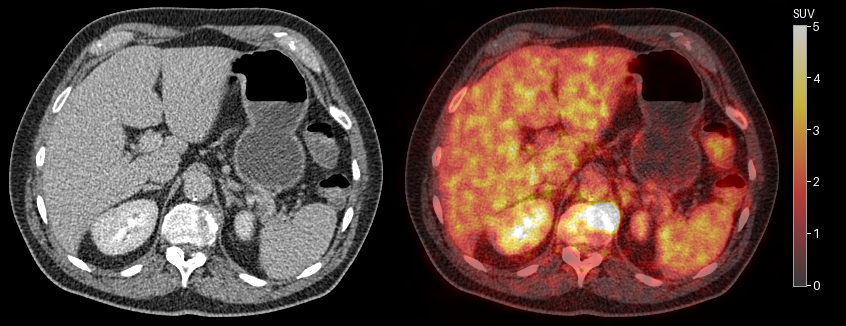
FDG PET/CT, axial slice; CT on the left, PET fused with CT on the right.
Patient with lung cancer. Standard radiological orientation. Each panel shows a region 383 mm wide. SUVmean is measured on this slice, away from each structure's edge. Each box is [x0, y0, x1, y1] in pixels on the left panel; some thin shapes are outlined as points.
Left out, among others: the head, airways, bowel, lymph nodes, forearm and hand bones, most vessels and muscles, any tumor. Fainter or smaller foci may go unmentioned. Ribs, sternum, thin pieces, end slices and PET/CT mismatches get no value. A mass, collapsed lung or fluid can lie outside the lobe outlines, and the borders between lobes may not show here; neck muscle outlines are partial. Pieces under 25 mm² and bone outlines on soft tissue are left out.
Abdomen.
Left adrenal gland: [222, 183, 241, 205]. Right adrenal gland at [142, 183, 163, 190]. Left kidney [235, 211, 254, 241]: SUVmean 2.5. The right kidney is at [91, 199, 157, 255], SUVmean 3.5. The liver is at [44, 46, 241, 253], SUVmean 2.5. Pancreas at [261, 192, 272, 208]. The spleen is at [259, 203, 337, 278], SUVmean 2.6. Stomach, [224, 49, 309, 190], SUVmean 0.5. Aorta, [184, 171, 212, 199], SUVmean 2.1. Inferior vena cava, [148, 162, 178, 182], SUVmean 2.3. Portal and splenic vein [139, 132, 163, 151] and [116, 157, 127, 168] and [253, 196, 263, 201] and [268, 205, 274, 213]: SUVmean 1.8. The left deep back muscles are at [191, 265, 257, 301], SUVmean 0.7. Right deep back muscles [111, 262, 178, 295]: SUVmean 0.9. Vertebrae (parts of two levels), [162, 204, 216, 241] and [168, 247, 181, 255] and [197, 253, 204, 258] and outline 166,254 182,256 183,262 201,257 204,263 194,267 183,284 182,273 175,264 169,263, SUVmean 1.8 away from the focus. The right ribs are at [53, 86, 70, 111] and [36, 146, 44, 164] and [38, 196, 46, 221] and [68, 256, 89, 270] and [121, 265, 141, 275]. Left ribs at [330, 106, 351, 127] and [353, 160, 358, 178] and [342, 208, 352, 230] and [298, 263, 320, 278] and [240, 274, 266, 285].
On PET there is increased uptake at [111, 208, 148, 242], in or next to the right kidney (peak above SUV 5, the top of the scale).
A focus of increased uptake lies at the edge of the spine, at [172, 203, 223, 231]; peak above SUV 5, the top of the scale.